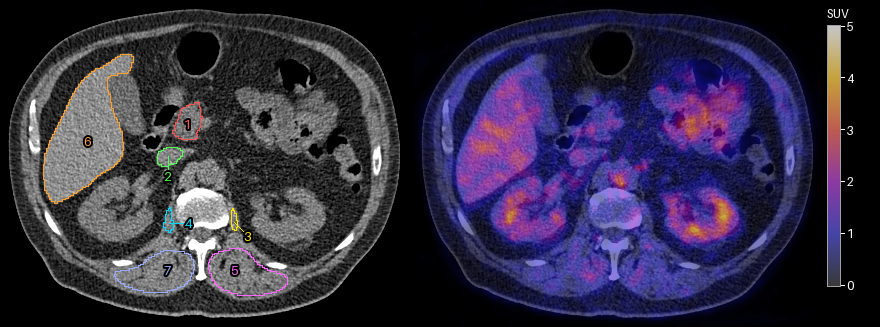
FDG PET/CT, transverse slice; CT on the left, PET fused with CT on the right.
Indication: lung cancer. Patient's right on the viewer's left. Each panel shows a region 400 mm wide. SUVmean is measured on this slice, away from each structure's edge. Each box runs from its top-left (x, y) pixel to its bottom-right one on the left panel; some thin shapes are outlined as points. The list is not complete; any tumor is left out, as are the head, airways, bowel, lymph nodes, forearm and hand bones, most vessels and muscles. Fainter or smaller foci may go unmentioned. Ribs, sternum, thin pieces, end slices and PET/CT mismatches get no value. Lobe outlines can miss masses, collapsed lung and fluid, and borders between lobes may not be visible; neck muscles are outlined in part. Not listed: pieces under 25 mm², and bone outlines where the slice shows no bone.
Abdominal level.
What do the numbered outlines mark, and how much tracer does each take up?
1: pancreas, SUVmean 1.3, below the liver
2: inferior vena cava, SUVmean 1.6, below the liver
3: left psoas
4: right psoas
5: left deep back muscles, SUVmean 1.0
6: liver, SUVmean 1.9
7: right deep back muscles, SUVmean 1.1
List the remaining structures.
Gallbladder: (108, 74) to (142, 133); SUVmean 1.2, below the liver
Left kidney: (252, 187) to (325, 243); SUVmean 2.5, above the liver
Right kidney: (78, 176) to (151, 241); SUVmean 2.0, similar to the liver
Stomach: (174, 31) to (222, 76) and (171, 88) to (182, 99); SUVmean 0.0, well below the liver
Aorta: (197, 159) to (222, 184); SUVmean 1.7, similar to the liver
Portal and splenic vein: (201, 117) to (210, 126)
Vertebrae (parts of two levels): (177, 188) to (219, 206) and (197, 217) to (227, 227) and (189, 241) to (213, 280)
Right ribs: (44, 211) to (57, 231) and (113, 260) to (130, 265)
Left ribs: (372, 145) to (381, 173) and (336, 233) to (353, 248) and (269, 262) to (285, 267)